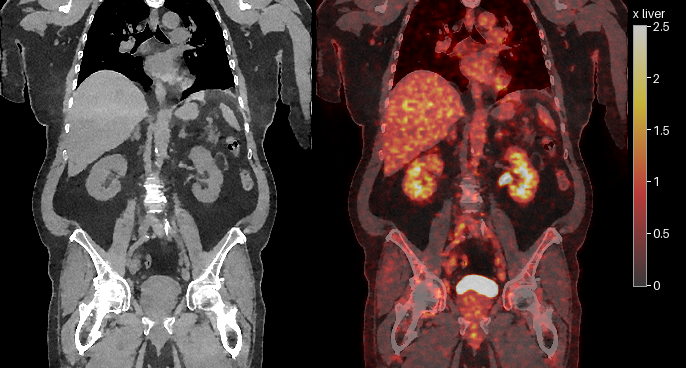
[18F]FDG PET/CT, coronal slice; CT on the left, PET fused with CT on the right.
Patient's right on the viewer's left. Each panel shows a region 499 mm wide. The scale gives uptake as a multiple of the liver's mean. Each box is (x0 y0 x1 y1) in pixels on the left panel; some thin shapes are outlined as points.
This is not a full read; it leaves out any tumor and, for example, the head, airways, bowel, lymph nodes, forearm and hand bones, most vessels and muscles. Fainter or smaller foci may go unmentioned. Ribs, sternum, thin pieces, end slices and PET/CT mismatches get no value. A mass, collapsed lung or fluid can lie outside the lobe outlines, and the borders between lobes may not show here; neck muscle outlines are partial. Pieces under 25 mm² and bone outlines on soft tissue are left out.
The plane lies in the middle of the trunk.
| Structure | Location | Uptake |
|---|---|---|
| left adrenal gland | (179 125 187 137) | - |
| right adrenal gland | (130 125 139 139) | - |
| urinary bladder | (145 277 179 298) | peak above 2.5 times the liver's mean, the top of the scale |
| left kidney | (189 145 223 202) | mean uptake 1.6 times the liver's |
| right kidney | (85 153 126 199) | mean uptake 1.4 times the liver's |
| liver | (67 69 146 175) | here 1.0 times the whole liver's mean |
| left lower lobe | (182 65 233 98) | mean uptake 0.2 times the liver's |
| right lower lobe | (77 50 151 88) | mean uptake 0.2 times the liver's |
| right middle lobe | (83 43 118 53) | - |
| left upper lobe | (164 0 230 72) | mean uptake 0.3 times the liver's |
| right upper lobe | (85 0 148 44) | mean uptake 0.2 times the liver's |
| pancreas | (208 125 219 143) | mean uptake 0.5 times the liver's |
| spleen | (220 103 238 128) and (186 91 204 102) | mean uptake 0.7 times the liver's |
| stomach | (175 103 197 118) | mean uptake 0.7 times the liver's |
| myocardium | (182 79 189 85) | - |
| left atrium | (146 53 176 78) | mean uptake 0.9 times the liver's |
| aorta | (154 109 168 167) and (161 11 179 27) | mean uptake 0.8 times the liver's |
| left iliac artery | outline 165,219 166,219 166,221 168,222 168,224 170,225 170,227 172,229 175,230 175,232 181,239 182,242 182,249 184,250 184,251 182,251 182,248 179,247 179,245 176,242 176,240 174,239 172,236 168,236 168,235 166,234 164,228 164,222 and (183 255 189 267) | - |
| right iliac artery | outline 143,237 147,237 133,250 130,255 130,262 127,266 126,259 129,248 136,240 | - |
| left common iliac vein | (152 219 164 237) | - |
| left external iliac vein | (181 267 189 281) | - |
| right common iliac vein | (139 219 149 236) | mean uptake 1.2 times the liver's |
| right iliac vein | (129 260 135 273) | - |
| portal and splenic vein | (208 118 211 122) | - |
| pulmonary artery | (171 29 185 43) and (129 45 132 48) | mean uptake 0.9 times the liver's |
| left gluteus medius | (232 244 249 296) | mean uptake 0.3 times the liver's |
| right gluteus medius | (61 250 82 302) | mean uptake 0.4 times the liver's |
| left gluteus minimus | (222 252 235 297) | mean uptake 0.3 times the liver's |
| right gluteus minimus | (80 247 93 291) | mean uptake 0.3 times the liver's |
| left iliopsoas | outline 177,208 189,215 195,225 202,252 207,252 225,233 228,233 223,246 198,277 193,277 191,271 190,258 188,257 177,219 | mean uptake 0.2 times the liver's |
| right iliopsoas | outline 129,203 134,205 132,228 128,246 126,247 125,259 123,260 123,271 121,274 116,274 94,249 89,239 93,240 100,248 109,248 112,244 116,225 | mean uptake 0.2 times the liver's |
| left ilium and acetabulum | outline 232,227 238,227 244,234 245,241 233,244 221,260 218,272 218,276 221,278 220,286 217,289 203,289 195,307 189,308 186,303 186,292 189,283 206,271 208,265 229,237 229,230 | mean uptake 0.6 times the liver's |
| left pubic bone | (164 317 174 333) | - |
| right ilium and acetabulum | outline 76,228 83,230 87,241 108,267 111,268 111,271 125,279 129,290 129,306 127,308 122,308 123,303 119,301 118,295 112,289 96,289 94,287 93,278 97,272 91,255 82,244 75,239 71,241 69,238 | mean uptake 0.6 times the liver's |
| right pubic bone | (142 317 153 334) | - |
| left femur | (197 288 242 357) | mean uptake 0.2 times the liver's |
| right femur | (75 287 121 353) | mean uptake 0.3 times the liver's |
| left scapula | (239 0 249 9) | - |
| right scapula | (58 0 71 12) | - |
| vertebrae (parts of four levels) | (146 0 162 2) and (149 1 159 5) and (144 184 164 202) and (149 210 154 211) | - |
| right ribs | (89 15 93 23) and (82 34 86 42) and (77 51 81 58) and (75 64 79 72) and (72 79 76 89) and (68 98 72 108) and (65 124 67 132) and (63 150 67 159) | - |
| left ribs | (214 13 219 22) and (222 30 227 39) and (226 45 229 54) and (229 60 234 69) and (233 75 236 85) and (238 98 242 107) and (244 124 248 130) and (247 150 250 158) | - |
On PET there is increased uptake at (183 173 195 184), (199 154 203 157) and (199 163 215 197), in or next to the left kidney (highest among them: peak above 2.5 times the liver's mean, the top of the scale). Increased uptake in or close to the right kidney lies at (94 171 100 174), (97 166 103 170) and (97 181 106 196); highest among them: peak above 2.5 times the liver's mean, the top of the scale.